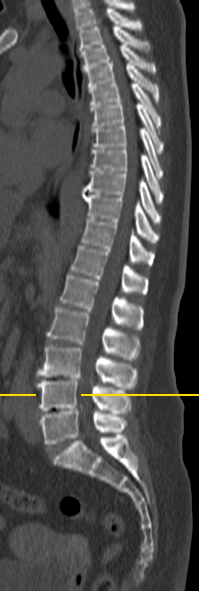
Sagittal CT along the spine; the yellow line, broken over the vertebra, marks the level of the next picture.
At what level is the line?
The slice is at L4.
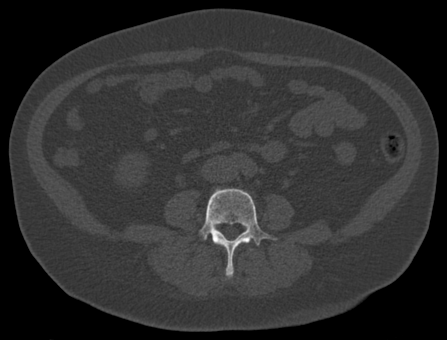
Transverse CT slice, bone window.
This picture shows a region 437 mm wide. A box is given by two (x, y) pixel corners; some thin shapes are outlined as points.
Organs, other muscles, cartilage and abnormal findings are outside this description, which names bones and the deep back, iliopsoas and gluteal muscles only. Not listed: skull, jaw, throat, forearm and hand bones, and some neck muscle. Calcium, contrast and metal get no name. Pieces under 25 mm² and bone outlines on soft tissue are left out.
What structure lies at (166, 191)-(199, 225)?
Right psoas muscle.
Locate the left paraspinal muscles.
At (236, 242)-(306, 293).
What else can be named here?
L4: outline (221, 189) (240, 189) (248, 194) (254, 203) (257, 225) (274, 239) (263, 238) (256, 244) (252, 238) (236, 245) (232, 251) (231, 276) (226, 275) (226, 248) (213, 241) (211, 233) (207, 233) (205, 239) (200, 233) (206, 222) (207, 202)
Left psoas muscle: (264, 194)-(291, 228)
Right paraspinal muscles: (152, 240)-(225, 293)